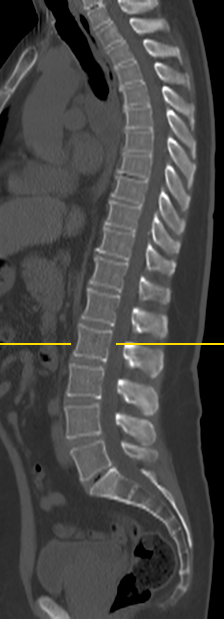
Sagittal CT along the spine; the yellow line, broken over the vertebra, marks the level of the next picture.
Level: L2.
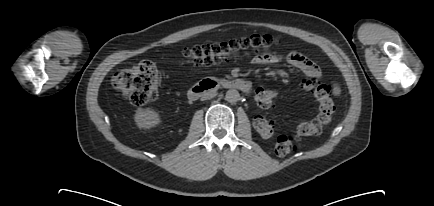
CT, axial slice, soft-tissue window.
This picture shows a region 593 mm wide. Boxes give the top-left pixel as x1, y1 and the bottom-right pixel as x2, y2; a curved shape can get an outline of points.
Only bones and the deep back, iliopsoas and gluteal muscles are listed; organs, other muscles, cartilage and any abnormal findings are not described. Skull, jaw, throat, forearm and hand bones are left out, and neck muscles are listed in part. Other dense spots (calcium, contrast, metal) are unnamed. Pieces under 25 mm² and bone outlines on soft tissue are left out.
| Structure | Location |
|---|---|
| L2 vertebra | x1=190 y1=104 x2=250 y2=150 |
| left 11th rib | x1=332 y1=127 x2=341 y2=135 |
| right 11th rib | x1=105 y1=116 x2=109 y2=124 |
| right 12th rib | x1=145 y1=152 x2=155 y2=157 |
| left humerus | x1=385 y1=72 x2=399 y2=82 |
| right humerus | x1=27 y1=49 x2=47 y2=92 |
| left deep back muscles | x1=225 y1=147 x2=275 y2=178 |
| right deep back muscles | x1=163 y1=148 x2=217 y2=178 |
| left psoas | x1=237 y1=110 x2=250 y2=137 |
| right psoas | x1=191 y1=112 x2=202 y2=137 |